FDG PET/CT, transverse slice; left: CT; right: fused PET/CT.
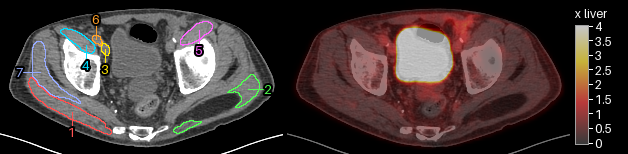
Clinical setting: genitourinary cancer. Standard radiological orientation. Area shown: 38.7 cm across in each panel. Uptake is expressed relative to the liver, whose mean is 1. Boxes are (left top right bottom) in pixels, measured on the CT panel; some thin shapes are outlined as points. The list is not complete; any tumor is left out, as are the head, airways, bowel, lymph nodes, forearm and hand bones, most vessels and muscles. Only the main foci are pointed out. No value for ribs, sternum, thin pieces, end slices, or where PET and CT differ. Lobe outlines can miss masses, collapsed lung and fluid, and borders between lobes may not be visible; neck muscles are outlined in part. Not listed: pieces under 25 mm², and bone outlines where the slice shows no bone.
Pelvic level.
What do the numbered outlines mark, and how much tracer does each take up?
1: right gluteus maximus, mean uptake 0.4 times the liver's
2: left gluteus maximus, mean uptake 0.3 times the liver's
3: right external iliac or femoral vein
4: right iliopsoas, mean uptake 0.5 times the liver's
5: left iliopsoas, mean uptake 0.4 times the liver's
6: right external iliac or femoral artery
7: right gluteus medius, mean uptake 0.4 times the liver's
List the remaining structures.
Urinary bladder: (112 29 161 75); peak above 4 times the liver's mean, the top of the scale
Left external iliac or femoral artery: (172 31 182 42)
Left external iliac or femoral vein: (166 40 174 52)
Left gluteus medius: outline 231,35 235,35 240,40 251,72 225,93 214,95 215,89 239,66 237,58 225,41; mean uptake 0.3 times the liver's
Left gluteus minimus: outline 222,36 230,55 230,62 226,72 216,84 210,90 205,90 219,62; mean uptake 0.4 times the liver's
Right gluteus minimus: outline 52,41 55,43 59,65 71,87 61,82 48,61 48,46; mean uptake 0.4 times the liver's
Left ilium and acetabulum: (174 39 214 94); mean uptake 0.4 times the liver's
Right ilium and acetabulum: (62 40 99 95); mean uptake 0.5 times the liver's
Sacrum: (129 126 167 140) and (113 127 124 133); mean uptake 0.4 times the liver's